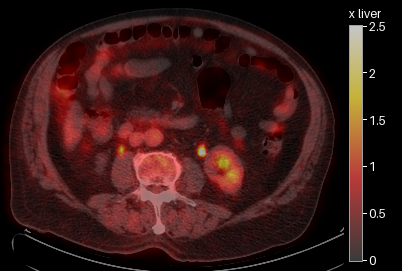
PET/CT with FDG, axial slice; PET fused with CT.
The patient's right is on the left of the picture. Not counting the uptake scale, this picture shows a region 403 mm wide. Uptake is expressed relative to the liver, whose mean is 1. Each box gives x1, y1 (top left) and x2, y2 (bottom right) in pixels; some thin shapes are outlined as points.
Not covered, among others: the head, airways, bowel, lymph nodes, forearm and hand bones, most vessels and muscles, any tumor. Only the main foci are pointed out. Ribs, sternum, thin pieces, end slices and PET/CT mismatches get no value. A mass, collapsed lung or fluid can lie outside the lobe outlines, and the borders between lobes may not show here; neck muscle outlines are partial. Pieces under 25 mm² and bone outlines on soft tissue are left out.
Abdomen.
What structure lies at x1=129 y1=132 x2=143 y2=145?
Inferior vena cava.
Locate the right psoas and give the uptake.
At x1=111 y1=154 x2=132 y2=188; mean uptake 0.5 times the liver's.
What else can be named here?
Aorta: x1=144 y1=128 x2=163 y2=145; mean uptake 1.0 times the liver's
Right kidney: x1=97 y1=160 x2=104 y2=170
Vertebra: outline 152,152 174,157 179,173 173,189 195,204 191,205 181,199 163,200 159,205 159,220 163,226 160,233 156,233 153,228 157,222 153,203 132,193 140,186 135,160; mean uptake 0.9 times the liver's
Left deep back muscles: x1=164 y1=205 x2=213 y2=237; mean uptake 0.4 times the liver's
Left kidney: x1=205 y1=145 x2=243 y2=193; mean uptake 1.0 times the liver's
Right deep back muscles: x1=100 y1=204 x2=154 y2=232; mean uptake 0.5 times the liver's
Left psoas: x1=184 y1=161 x2=202 y2=193; mean uptake 0.3 times the liver's
Liver: x1=64 y1=115 x2=81 y2=148; mean uptake on this slice 0.7 times the whole liver's mean
On PET there is increased uptake at x1=199 y1=149 x2=204 y2=155, in or next to the left kidney (peak over 2.5 x liver, where the scale ends).